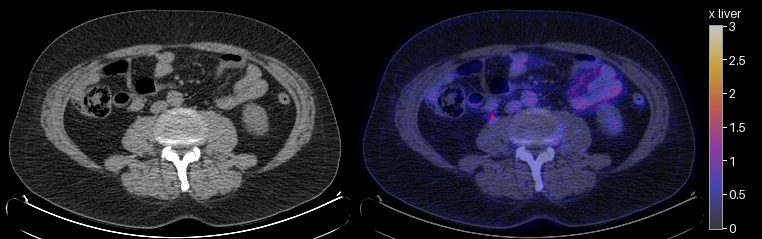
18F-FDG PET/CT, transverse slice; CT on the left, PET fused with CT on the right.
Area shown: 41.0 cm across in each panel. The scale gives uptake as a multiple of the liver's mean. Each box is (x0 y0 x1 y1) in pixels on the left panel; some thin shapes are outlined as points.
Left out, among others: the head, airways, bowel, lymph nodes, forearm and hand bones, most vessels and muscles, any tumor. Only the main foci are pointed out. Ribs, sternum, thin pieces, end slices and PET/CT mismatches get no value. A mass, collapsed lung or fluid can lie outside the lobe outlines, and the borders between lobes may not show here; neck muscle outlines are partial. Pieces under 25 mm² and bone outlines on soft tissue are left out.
Abdomen.
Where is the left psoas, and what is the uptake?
At (206 112 235 151); mean uptake 0.3 times the liver's.
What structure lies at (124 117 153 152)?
Right psoas, mean uptake 0.3 times the liver's.
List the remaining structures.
Inferior vena cava: (150 101 167 113)
Left kidney: (243 105 267 133)
Left deep back muscles: (189 160 239 198); mean uptake 0.2 times the liver's
Aorta: (168 91 182 105)
Vertebrae (parts of two levels): (161 147 169 157) and (194 147 199 159) and outline 168,152 174,153 180,162 187,154 194,155 194,160 189,161 185,166 185,178 188,185 185,190 182,189 176,165 172,160 166,158
Right deep back muscles: (123 163 178 198); mean uptake 0.3 times the liver's